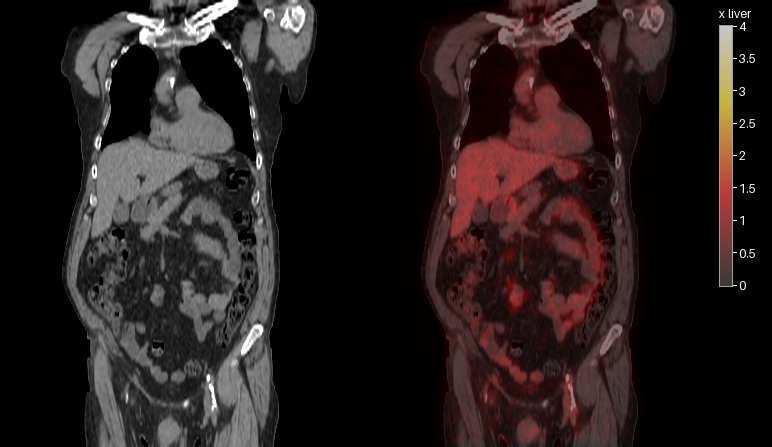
PET/CT with FDG, coronal slice; left: CT; right: fused PET/CT.
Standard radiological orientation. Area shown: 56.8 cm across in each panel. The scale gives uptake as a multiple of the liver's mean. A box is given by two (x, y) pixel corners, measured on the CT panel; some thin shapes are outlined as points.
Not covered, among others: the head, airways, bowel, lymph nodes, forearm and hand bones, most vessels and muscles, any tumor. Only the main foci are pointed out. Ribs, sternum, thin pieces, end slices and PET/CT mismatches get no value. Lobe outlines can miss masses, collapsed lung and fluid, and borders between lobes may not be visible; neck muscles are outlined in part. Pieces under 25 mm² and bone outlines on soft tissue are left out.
The plane lies in the front part of the trunk.
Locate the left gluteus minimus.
At (251, 341)-(257, 352).
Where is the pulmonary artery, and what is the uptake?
At (175, 88)-(199, 102); mean uptake 0.7 times the liver's.
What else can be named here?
Liver: (91, 141)-(199, 237); mean uptake on this slice 1.0 times the whole liver's mean
Right atrium: (148, 109)-(168, 146); mean uptake 0.7 times the liver's
Left iliopsoas: (217, 338)-(245, 405); mean uptake 0.3 times the liver's
Right ventricle: (167, 100)-(205, 152); mean uptake 0.8 times the liver's
Left external iliac or femoral vein: (204, 384)-(210, 412)
Right ribs: (121, 47)-(127, 52) and (111, 59)-(116, 68) and (105, 78)-(110, 90) and (104, 116)-(108, 124) and (96, 138)-(100, 149) and (92, 166)-(96, 177) and (90, 194)-(95, 202)
Pancreas: outline (175, 194) (180, 194) (182, 197) (179, 205) (161, 222) (155, 233) (150, 234) (153, 240) (143, 240) (140, 237) (140, 231) (141, 228) (149, 224) (151, 213) (158, 206) (161, 206) (168, 197) (174, 197); mean uptake 0.6 times the liver's
Left upper lobe: (180, 41)-(255, 158); mean uptake 0.2 times the liver's
Right middle lobe: (101, 100)-(148, 146); mean uptake 0.2 times the liver's
Stomach: (194, 159)-(218, 180) and (162, 181)-(180, 196) and (150, 197)-(156, 208); mean uptake 0.7 times the liver's
Left ribs: (205, 25)-(213, 37) and (223, 41)-(230, 49) and (235, 59)-(241, 68) and (243, 78)-(249, 90) and (250, 106)-(254, 118) and (253, 131)-(257, 140) and (257, 153)-(261, 168) and (252, 191)-(258, 202)
Aorta: (156, 72)-(173, 102)
Sternum: (155, 28)-(193, 46)
Right clavicle: (128, 16)-(162, 30)
Left ventricle: (204, 119)-(228, 149); mean uptake 0.6 times the liver's
Left ilium: (241, 325)-(262, 352); mean uptake 0.3 times the liver's
Right upper lobe: (110, 47)-(156, 99); mean uptake 0.2 times the liver's
Gallbladder: (113, 203)-(129, 224); mean uptake 0.4 times the liver's
Left external iliac or femoral artery: (207, 375)-(217, 412)
Left clavicle: outline (223, 0) (236, 0) (236, 2) (233, 8) (227, 9) (227, 12) (222, 12) (221, 15) (216, 15) (210, 21) (204, 21) (203, 24) (199, 24) (197, 30) (188, 30) (186, 22) (189, 22) (197, 13) (202, 13) (203, 9) (209, 9) (210, 6) (222, 3); mean uptake 0.2 times the liver's
Portal and splenic vein: (139, 172)-(144, 174)
Myocardium: (194, 113)-(233, 152); mean uptake 0.6 times the liver's
Left humerus: (281, 6)-(304, 30); mean uptake 0.3 times the liver's
Left scapula: (264, 9)-(274, 18) and (291, 0)-(295, 2)